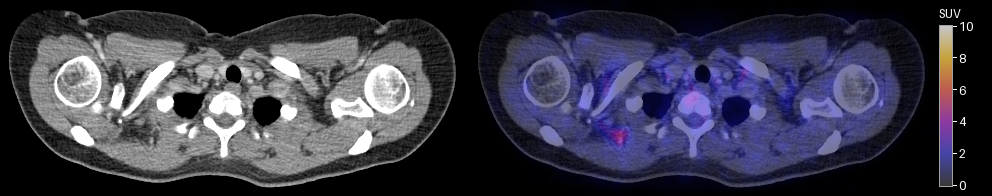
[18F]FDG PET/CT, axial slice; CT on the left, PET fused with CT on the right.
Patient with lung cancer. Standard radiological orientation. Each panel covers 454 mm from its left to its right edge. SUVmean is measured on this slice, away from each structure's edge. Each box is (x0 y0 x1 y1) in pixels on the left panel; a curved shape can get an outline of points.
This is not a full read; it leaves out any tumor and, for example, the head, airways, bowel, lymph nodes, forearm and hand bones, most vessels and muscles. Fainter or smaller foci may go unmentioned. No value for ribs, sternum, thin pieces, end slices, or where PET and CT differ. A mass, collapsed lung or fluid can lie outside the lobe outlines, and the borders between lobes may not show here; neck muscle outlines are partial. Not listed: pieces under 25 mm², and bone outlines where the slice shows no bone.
The slice passes through the thoracic inlet.
[{"structure": "left upper lobe", "location": "(254 99 279 124)"}, {"structure": "right upper lobe", "location": "(176 94 201 116)"}, {"structure": "left thyroid lobe", "location": "(232 61 251 77)"}, {"structure": "right thyroid lobe", "location": "(218 61 231 76)"}, {"structure": "left deep back muscles", "location": "(229 133 261 156)", "uptake": "SUVmean 1.1"}, {"structure": "right deep back muscles", "location": "(189 130 218 152)", "uptake": "SUVmean 1.3"}, {"structure": "left clavicle", "location": "(270 57 300 78)", "uptake": "SUVmean 1.1"}, {"structure": "right clavicle", "location": "outline 169,61 174,62 173,67 129,113 121,115 135,100 151,73", "uptake": "SUVmean 0.8"}, {"structure": "left humerus", "location": "(364 64 409 113)", "uptake": "SUVmean 0.8"}, {"structure": "right humerus", "location": "(54 56 100 106)", "uptake": "SUVmean 0.7"}, {"structure": "left scapula", "location": "(332 97 374 117) and (349 131 372 153)", "uptake": "SUVmean 1.3"}, {"structure": "right scapula", "location": "(88 87 123 113) and (71 126 93 145) and (56 93 82 107)", "uptake": "SUVmean 1.4"}, {"structure": "vertebrae (parts of two levels)", "location": "(209 93 241 113) and outline 205,119 215,123 222,130 227,130 242,120 244,122 241,129 236,130 228,137 225,143 225,155 222,155 222,139 215,130 205,124 203,121 and (189 126 198 136)", "uptake": "SUVmean 2.5"}, {"structure": "right ribs", "location": "(159 97 173 110) and (176 124 186 132)"}, {"structure": "left rib", "location": "(280 106 295 119)"}]
Focal uptake in the lower neck or upper chest, right of the midline, at (146 132 155 140): peak SUV 4.7 in this picture.